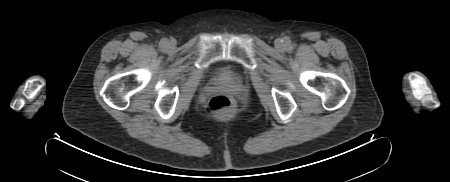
CT, axial slice, soft-tissue window.
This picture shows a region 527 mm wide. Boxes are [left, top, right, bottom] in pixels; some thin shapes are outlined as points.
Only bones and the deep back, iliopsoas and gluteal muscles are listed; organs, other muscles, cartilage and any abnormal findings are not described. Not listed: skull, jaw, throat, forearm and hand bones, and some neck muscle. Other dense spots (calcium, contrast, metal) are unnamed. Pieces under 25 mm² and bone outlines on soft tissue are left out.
Pelvis.
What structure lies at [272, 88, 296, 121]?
Left ischium.
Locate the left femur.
At [299, 69, 349, 110].
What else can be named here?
Right ischium: [155, 86, 178, 119]
Right femur: [100, 67, 152, 109]
Left iliopsoas: [297, 45, 319, 65]
Left gluteus maximus: [246, 113, 342, 154]
Right gluteus maximus: [114, 112, 207, 155]
Right pubic bone: [195, 35, 225, 67]
Right iliopsoas: [131, 44, 156, 61]
Left pubic bone: [227, 37, 255, 68]